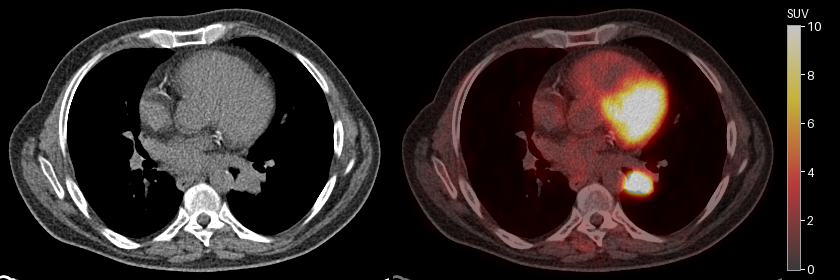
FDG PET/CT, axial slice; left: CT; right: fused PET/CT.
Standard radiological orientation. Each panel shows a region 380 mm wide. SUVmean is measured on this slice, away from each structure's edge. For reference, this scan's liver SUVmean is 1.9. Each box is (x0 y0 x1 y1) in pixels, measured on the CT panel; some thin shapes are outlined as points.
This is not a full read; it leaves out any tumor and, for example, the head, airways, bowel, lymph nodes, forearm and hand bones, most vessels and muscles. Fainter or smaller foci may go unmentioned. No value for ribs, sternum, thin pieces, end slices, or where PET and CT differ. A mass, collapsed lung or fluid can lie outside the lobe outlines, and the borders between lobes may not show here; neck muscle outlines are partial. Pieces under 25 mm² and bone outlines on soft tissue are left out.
The slice passes through the chest.
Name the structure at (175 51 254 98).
Right ventricle, SUVmean about 2.2, above the liver.
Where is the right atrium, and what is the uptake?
At (138 85 170 126); SUVmean about 1.4, below the liver.
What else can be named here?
Right deep back muscles: (156 236 201 255); SUVmean about 1.5
Left ventricle: (244 101 255 117) and (210 107 214 118)
Sternum: (173 28 206 45)
Right middle lobe: (70 50 170 163); SUVmean about 0.4, well below the liver
Right lower lobe: (74 161 181 237); SUVmean about 0.5, well below the liver
Left deep back muscles: (211 233 254 254); SUVmean about 1.0
Left lower lobe: (228 136 332 234); SUVmean about 0.4, well below the liver
Left ribs: (298 54 327 92) and (333 122 341 157) and outline 333,178 334,184 326,200 318,208 317,212 304,223 312,214 313,205 318,200 319,194 330,179 and outline 224,206 242,226 266,241 241,237 221,219 220,212
Vertebrae (parts of two levels): (185 185 210 209) and (208 213 223 227) and (185 215 200 229) and (190 230 212 244)
Myocardium: (211 76 274 141); SUVmean about 8.8, well above the liver
Left upper lobe: (235 37 332 160); SUVmean about 0.5, well below the liver
Right upper lobe: outline 119,51 123,51 123,55 121,56 120,60 117,62 117,66 114,66 113,67 112,73 110,74 110,78 102,78 101,80 88,81 87,83 81,85 80,89 78,90 78,92 79,87 81,86 81,82 84,80 85,76 86,76 87,74 96,66 96,65 100,64 102,61 104,61 105,59 107,58 109,58 111,54 118,53 and outline 70,107 70,132 77,139 89,161 75,167 68,147
Right ribs: outline 94,58 97,58 84,71 70,99 64,157 59,138 62,102 76,74 and (67 181 89 217) and outline 182,209 187,214 186,222 169,239 160,241 159,235 176,220 and (105 230 140 247)
Aorta: (176 99 206 127) and (210 168 234 192); SUVmean about 1.6, below the liver
Right scapula: (41 159 62 196)
Left atrium: (162 134 212 170); SUVmean about 1.6, below the liver
A focus of increased uptake lies in the chest, left of the midline, next to the left lower lobe and the aorta, at (228 167 262 198); peak over SUV 10, where the scale ends.